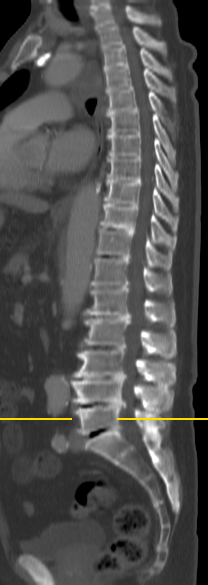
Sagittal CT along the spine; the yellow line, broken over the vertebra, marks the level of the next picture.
The line runs through the body of L5.
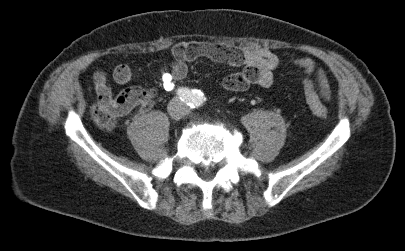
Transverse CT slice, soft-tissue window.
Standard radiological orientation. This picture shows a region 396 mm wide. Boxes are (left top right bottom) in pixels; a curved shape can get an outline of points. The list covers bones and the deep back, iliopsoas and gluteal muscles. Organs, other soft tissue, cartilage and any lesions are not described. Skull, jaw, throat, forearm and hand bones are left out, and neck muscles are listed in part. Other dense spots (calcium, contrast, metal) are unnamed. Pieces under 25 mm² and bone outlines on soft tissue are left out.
Part of L4: (222 183 229 189). L5: (177 125 256 209). The left iliac bone is at outline 345,116 349,122 346,141 294,182 273,206 268,206 264,196 268,174 289,170 303,162 324,144 341,117. The right iliac bone is at outline 70,110 78,114 87,135 102,153 114,162 150,177 150,186 156,193 153,209 141,206 123,182 67,135 64,123. Sacrum: (153 163 170 178). The left paraspinal muscles are at (216 190 261 222). Right paraspinal muscles: (161 185 203 222). The left gluteus medius is at outline 339,151 344,153 343,164 329,179 312,189 291,192 301,180. Right gluteus medius at outline 68,143 78,145 123,183 129,195 120,195 82,172 68,155. The left psoas muscle is at (244 111 284 159). Right psoas muscle at (128 113 169 158). Right iliacus muscle: (105 150 136 165).